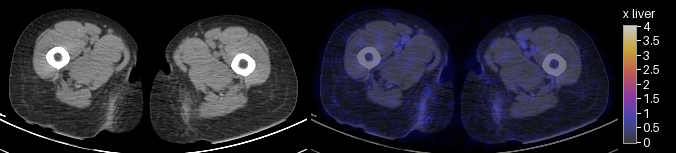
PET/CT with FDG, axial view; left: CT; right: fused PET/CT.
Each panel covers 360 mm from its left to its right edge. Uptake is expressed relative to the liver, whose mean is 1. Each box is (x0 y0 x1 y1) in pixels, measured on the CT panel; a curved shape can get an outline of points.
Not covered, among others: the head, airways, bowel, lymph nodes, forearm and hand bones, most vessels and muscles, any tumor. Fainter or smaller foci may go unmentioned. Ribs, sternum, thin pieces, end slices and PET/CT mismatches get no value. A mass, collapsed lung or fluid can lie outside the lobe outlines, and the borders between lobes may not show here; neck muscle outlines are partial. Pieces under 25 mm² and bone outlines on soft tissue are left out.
Level of the upper thighs, below the pelvic bones.
[{"structure": "left gluteus maximus", "location": "(201 87 244 116)", "uptake": "about 0.2 x liver"}, {"structure": "right gluteus maximus", "location": "(59 87 88 106)", "uptake": "about 0.3 x liver"}, {"structure": "left femur", "location": "(232 53 254 75)", "uptake": "about 0.3 x liver"}, {"structure": "right femur", "location": "(46 46 69 68)", "uptake": "about 0.3 x liver"}]